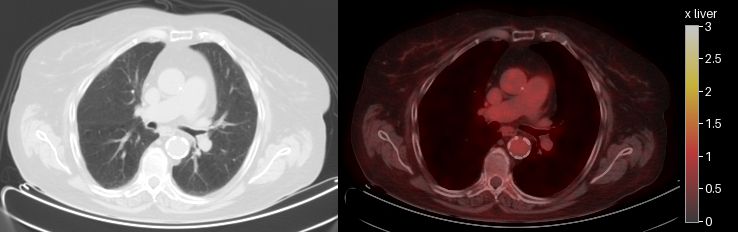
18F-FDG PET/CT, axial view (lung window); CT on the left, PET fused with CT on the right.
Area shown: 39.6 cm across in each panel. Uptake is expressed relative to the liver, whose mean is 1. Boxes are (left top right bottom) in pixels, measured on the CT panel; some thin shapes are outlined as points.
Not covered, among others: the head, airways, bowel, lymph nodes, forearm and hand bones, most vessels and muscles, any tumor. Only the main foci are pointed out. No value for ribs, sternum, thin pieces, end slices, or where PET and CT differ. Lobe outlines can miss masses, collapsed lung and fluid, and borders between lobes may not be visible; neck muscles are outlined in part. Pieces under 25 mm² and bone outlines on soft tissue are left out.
The slice passes through the chest.
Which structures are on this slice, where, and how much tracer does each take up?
Left lower lobe, (173 140 250 195), mean uptake 0.2 times the liver's. Right lower lobe, (78 123 159 189), mean uptake 0.2 times the liver's. Left upper lobe, (191 43 257 143), mean uptake 0.2 times the liver's. Right upper lobe, (77 41 164 125), mean uptake 0.2 times the liver's. The aorta is at (157 68 183 94) and (166 136 188 158), mean uptake 0.8 times the liver's. The pulmonary artery is at (143 77 204 123) and (201 140 209 148), mean uptake 0.8 times the liver's. Left deep back muscles at (158 194 182 209). Right deep back muscles at (125 192 150 205). Left scapula at (250 148 289 182). The right scapula is at (36 131 69 172). The sternum is at (169 31 192 41). Vertebrae (parts of two levels) at (153 150 166 167) and outline 151,152 153,152 144,162 146,170 161,174 165,168 163,183 176,199 160,189 155,190 160,183 155,175 149,177 146,182 151,189 143,189 127,196 143,182 143,160 and (148 190 158 197). Right ribs: (110 41 134 60) and (78 77 90 93) and (70 105 74 122) and (70 137 79 165) and (134 174 142 187) and (92 186 130 196). Left ribs: (247 75 257 92) and (258 103 263 120) and (242 140 258 176) and outline 168,176 172,185 182,194 201,199 203,202 190,203 177,198 167,186 166,178.